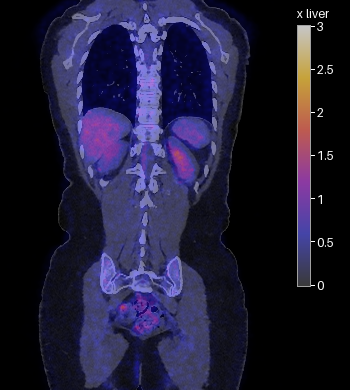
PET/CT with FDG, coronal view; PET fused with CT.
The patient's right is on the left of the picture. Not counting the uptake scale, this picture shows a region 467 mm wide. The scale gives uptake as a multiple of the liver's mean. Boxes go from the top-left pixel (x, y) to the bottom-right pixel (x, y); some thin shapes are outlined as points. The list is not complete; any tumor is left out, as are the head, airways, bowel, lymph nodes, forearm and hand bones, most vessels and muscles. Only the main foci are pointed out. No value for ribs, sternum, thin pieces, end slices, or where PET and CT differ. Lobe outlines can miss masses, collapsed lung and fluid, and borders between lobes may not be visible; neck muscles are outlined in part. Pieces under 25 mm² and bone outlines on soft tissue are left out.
The plane lies in the back part of the trunk.
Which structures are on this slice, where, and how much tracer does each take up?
The left kidney is at (169, 135) to (198, 180), mean uptake 0.9 times the liver's. Right kidney: (98, 140) to (125, 171). Liver (82, 107) to (129, 161): mean uptake on this slice 0.9 times the whole liver's mean. The left lower lobe is at (161, 30) to (212, 125), mean uptake 0.3 times the liver's. The right lower lobe is at (81, 47) to (136, 123), mean uptake 0.3 times the liver's. Left upper lobe: outline (174, 22) (183, 22) (186, 27) (188, 26) (194, 32) (204, 49) (205, 55) (185, 34) (175, 29) (170, 29). Right upper lobe (85, 25) to (130, 64): mean uptake 0.3 times the liver's. The spleen is at (172, 116) to (209, 146), mean uptake 0.7 times the liver's. The left deep back muscles are at (147, 184) to (184, 273) and (147, 2) to (165, 24), mean uptake 0.2 times the liver's. Right deep back muscles, (103, 184) to (142, 271) and (125, 5) to (143, 26), mean uptake 0.3 times the liver's. Left gluteus maximus, (161, 266) to (207, 389), mean uptake 0.3 times the liver's. The right gluteus maximus is at (81, 262) to (124, 384), mean uptake 0.3 times the liver's. The left ilium is at (167, 256) to (181, 295), mean uptake 0.6 times the liver's. Right ilium (100, 254) to (114, 293): mean uptake 0.7 times the liver's. The sacrum is at (112, 261) to (171, 295), mean uptake 0.5 times the liver's. The left scapula is at (196, 14) to (220, 45) and (221, 49) to (227, 63). Right scapula: outline (76, 14) (98, 16) (90, 21) (86, 29) (78, 36) (73, 47) (71, 63) (65, 69) (64, 60) (71, 54) (75, 37) (86, 25) (84, 19) (74, 18) (73, 16). The vertebrae (parts of 16 levels) are at (143, 4) to (146, 9) and (144, 14) to (148, 21) and (159, 17) to (165, 25) and (129, 21) to (135, 29) and (138, 25) to (156, 35) and (150, 34) to (160, 41) and (135, 35) to (144, 41) and (153, 47) to (156, 60) and (139, 49) to (143, 63) and (139, 65) to (157, 78) and (139, 80) to (158, 93) and (139, 95) to (158, 106) and (138, 107) to (158, 123) and (136, 125) to (158, 140) and (134, 144) to (143, 154) and (152, 144) to (160, 154) and outline (136, 164) (139, 164) (143, 171) (143, 189) (141, 189) (141, 176) (139, 174) (126, 173) (126, 170) (132, 169) and outline (154, 164) (165, 171) (165, 173) (153, 174) (151, 176) (152, 189) (149, 189) (148, 184) and (135, 179) to (139, 190) and (153, 180) to (157, 193) and (140, 191) to (151, 206) and (142, 212) to (146, 224) and (139, 230) to (144, 243) and (140, 247) to (144, 255), mean uptake 0.5 times the liver's. Right ribs at (119, 22) to (129, 28) and (88, 31) to (99, 43) and (130, 34) to (135, 40) and (134, 46) to (138, 55) and (81, 51) to (87, 64) and (136, 61) to (139, 70) and (77, 71) to (81, 83) and (137, 76) to (138, 83) and (77, 86) to (81, 98) and (136, 91) to (138, 96) and (79, 101) to (81, 113) and (78, 120) to (81, 129) and (79, 145) to (83, 156) and (130, 147) to (134, 155) and (88, 166) to (92, 176) and (100, 179) to (108, 185). Left ribs: outline (171, 16) (183, 17) (184, 19) (193, 22) (193, 24) (196, 25) (198, 29) (191, 24) (185, 23) (184, 21) (167, 21) (166, 23) (167, 17) and (160, 31) to (165, 39) and (202, 41) to (209, 51) and (158, 45) to (161, 54) and (157, 61) to (160, 69) and (210, 62) to (214, 73) and (211, 81) to (216, 91) and (213, 97) to (215, 110) and (213, 117) to (215, 129) and (211, 141) to (214, 154) and (159, 149) to (163, 155) and (204, 165) to (207, 175) and (194, 182) to (197, 191).